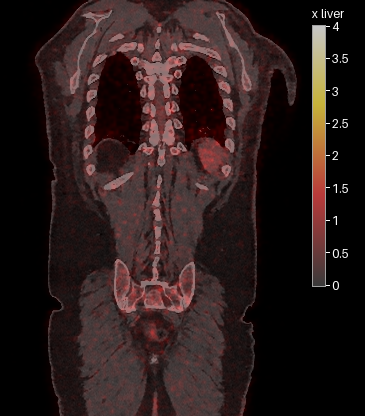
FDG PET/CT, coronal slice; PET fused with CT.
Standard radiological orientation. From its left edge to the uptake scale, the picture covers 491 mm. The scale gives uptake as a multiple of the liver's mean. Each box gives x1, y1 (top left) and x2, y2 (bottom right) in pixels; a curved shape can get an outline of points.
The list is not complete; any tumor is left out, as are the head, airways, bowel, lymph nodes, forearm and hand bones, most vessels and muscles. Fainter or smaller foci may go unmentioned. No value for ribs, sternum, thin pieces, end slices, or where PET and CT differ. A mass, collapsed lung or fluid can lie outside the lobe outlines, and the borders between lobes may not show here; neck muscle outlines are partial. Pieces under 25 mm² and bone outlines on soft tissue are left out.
The plane lies in the back part of the trunk.
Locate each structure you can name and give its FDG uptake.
Structures:
Lower lobe of the left lung: x1=179 y1=55 x2=225 y2=143; about 0.3 x liver
Lower lobe of the right lung: x1=95 y1=60 x2=141 y2=151; about 0.2 x liver
Upper lobe of the right lung: x1=102 y1=52 x2=127 y2=71
Spleen: x1=199 y1=140 x2=222 y2=171; about 0.8 x liver
Left paraspinal muscles: x1=161 y1=157 x2=204 y2=281 and x1=160 y1=26 x2=179 y2=58; about 0.2 x liver
Right paraspinal muscles: x1=105 y1=157 x2=156 y2=280 and x1=135 y1=22 x2=155 y2=59; about 0.2 x liver
Left gluteus maximus: x1=165 y1=274 x2=222 y2=415; about 0.2 x liver
Right gluteus maximus: x1=81 y1=270 x2=142 y2=415; about 0.2 x liver
Left iliac bone: x1=178 y1=262 x2=194 y2=306; about 0.5 x liver
Right iliac bone: x1=114 y1=259 x2=128 y2=309; about 0.6 x liver
Sacrum and coccyx: x1=124 y1=270 x2=182 y2=311 and x1=151 y1=356 x2=156 y2=363; about 0.6 x liver
Left scapula: outline 219,12 223,14 224,25 243,59 244,71 250,81 249,89 245,89 243,86 241,57 235,47 229,45 228,37 219,18
Right scapula: outline 86,12 109,13 98,20 94,33 84,42 78,61 80,70 78,83 72,93 70,90 70,77 77,69 78,56 82,44 96,25 96,21 91,16 86,15; about 0.4 x liver
Vertebrae (parts of 15 levels): x1=157 y1=27 x2=160 y2=31 and x1=155 y1=40 x2=159 y2=48 and x1=137 y1=44 x2=142 y2=50 and x1=171 y1=44 x2=175 y2=50 and x1=152 y1=51 x2=161 y2=60 and x1=138 y1=56 x2=175 y2=74 and x1=160 y1=74 x2=172 y2=85 and x1=143 y1=75 x2=155 y2=85 and x1=148 y1=85 x2=153 y2=99 and x1=164 y1=85 x2=169 y2=96 and x1=165 y1=101 x2=169 y2=115 and x1=150 y1=104 x2=154 y2=115 and x1=150 y1=120 x2=159 y2=145 and x1=162 y1=120 x2=174 y2=145 and x1=143 y1=147 x2=152 y2=154 and x1=170 y1=147 x2=178 y2=154 and x1=157 y1=149 x2=164 y2=165 and x1=157 y1=175 x2=161 y2=186 and x1=152 y1=191 x2=159 y2=205 and x1=154 y1=210 x2=160 y2=220 and x1=155 y1=227 x2=160 y2=238 and x1=154 y1=241 x2=159 y2=253 and x1=152 y1=257 x2=158 y2=265; about 0.6 x liver
Right ribs: x1=110 y1=34 x2=122 y2=40 and x1=117 y1=41 x2=135 y2=50 and x1=93 y1=54 x2=105 y2=65 and x1=130 y1=57 x2=138 y2=64 and x1=136 y1=71 x2=141 y2=79 and x1=87 y1=74 x2=98 y2=84 and x1=140 y1=86 x2=145 y2=95 and x1=87 y1=89 x2=95 y2=101 and x1=142 y1=102 x2=148 y2=111 and x1=87 y1=106 x2=94 y2=120 and x1=142 y1=122 x2=148 y2=129 and x1=84 y1=125 x2=93 y2=138 and x1=138 y1=142 x2=145 y2=149 and x1=84 y1=146 x2=91 y2=158 and x1=87 y1=165 x2=94 y2=175 and outline 129,172 131,172 131,174 122,183 114,186 113,188 104,188 106,184 109,184 111,181 116,180 118,177 128,174
Left ribs: x1=193 y1=34 x2=206 y2=39 and outline 180,42 188,42 198,47 207,47 209,50 215,51 219,59 200,50 182,49 and x1=177 y1=54 x2=186 y2=64 and x1=213 y1=66 x2=225 y2=76 and x1=173 y1=69 x2=181 y2=76 and x1=219 y1=81 x2=229 y2=93 and x1=172 y1=84 x2=177 y2=93 and x1=223 y1=99 x2=231 y2=111 and x1=172 y1=101 x2=178 y2=110 and x1=225 y1=117 x2=234 y2=129 and x1=173 y1=119 x2=181 y2=126 and x1=225 y1=139 x2=233 y2=153 and x1=177 y1=141 x2=186 y2=150 and x1=222 y1=165 x2=229 y2=175 and x1=197 y1=184 x2=206 y2=189